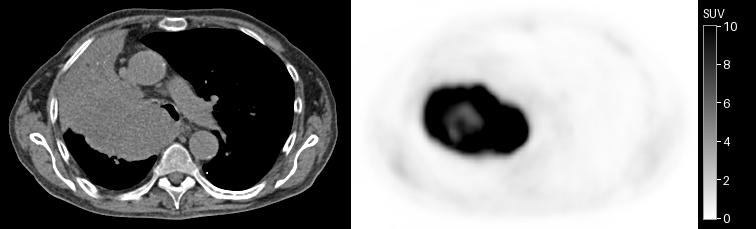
FDG PET/CT, transverse slice; CT on the left, PET in inverted gray scale on the right.
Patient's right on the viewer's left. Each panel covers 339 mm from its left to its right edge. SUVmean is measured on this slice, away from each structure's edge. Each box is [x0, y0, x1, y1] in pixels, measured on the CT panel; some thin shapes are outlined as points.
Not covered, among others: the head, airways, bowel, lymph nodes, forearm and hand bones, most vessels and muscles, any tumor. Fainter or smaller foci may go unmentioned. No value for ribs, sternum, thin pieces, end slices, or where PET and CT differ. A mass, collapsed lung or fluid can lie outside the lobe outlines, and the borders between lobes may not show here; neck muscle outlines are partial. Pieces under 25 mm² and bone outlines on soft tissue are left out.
Chest.
[{"structure": "lower lobe of the left lung", "location": "[203, 129, 284, 189]", "uptake": "mean SUV 0.3"}, {"structure": "lower lobe of the right lung", "location": "outline 71,129 86,135 79,139 99,160 94,160 93,165 92,158 85,161 88,172 98,172 97,167 102,162 119,165 119,188 99,185 86,174 66,143 65,135 and [139, 160, 153, 179]"}, {"structure": "upper lobe of the left lung", "location": "[142, 29, 293, 138]", "uptake": "mean SUV 0.2"}, {"structure": "upper lobe of the right lung", "location": "[119, 158, 152, 188] and [85, 159, 101, 172]"}, {"structure": "aorta", "location": "[128, 50, 166, 85] and [188, 130, 218, 158]", "uptake": "mean SUV 0.8"}, {"structure": "pulmonary artery", "location": "[168, 76, 213, 125]", "uptake": "mean SUV 1.1"}, {"structure": "left paraspinal muscles", "location": "[182, 192, 212, 208]", "uptake": "mean SUV 0.7"}, {"structure": "right paraspinal muscles", "location": "[142, 192, 172, 209]", "uptake": "mean SUV 0.7"}, {"structure": "left scapula", "location": "[276, 135, 317, 186]"}, {"structure": "right scapula", "location": "outline 32,133 38,133 44,138 54,157 57,170 64,178 73,183 74,188 70,187 56,173 50,153 43,145 34,142 30,138"}, {"structure": "sternum", "location": "[160, 18, 186, 30]"}, {"structure": "vertebrae (parts of two levels)", "location": "[157, 144, 193, 174] and [160, 178, 169, 183] and [182, 178, 192, 185] and [159, 181, 193, 206]", "uptake": "mean SUV 1.2"}, {"structure": "right ribs", "location": "[63, 41, 89, 69] and [51, 99, 56, 123] and [57, 143, 67, 162] and [123, 169, 158, 197] and [77, 178, 98, 197]"}, {"structure": "left ribs", "location": "[242, 29, 264, 45] and [287, 64, 298, 82] and [294, 98, 301, 112] and [284, 133, 295, 154] and outline 195,169 207,182 222,190 241,192 260,184 263,186 255,194 242,199 217,197 209,193 194,177"}]
An area of increased uptake lies in the chest, right of the midline, next to the lower lobe of the right lung and the upper lobe of the right lung, covering [68, 80, 181, 160]; peak above the display maximum of SUV 10.